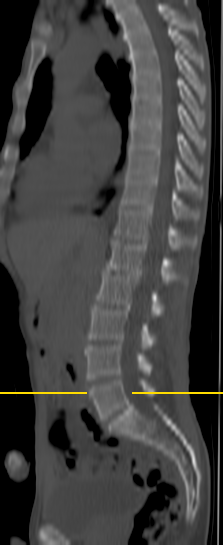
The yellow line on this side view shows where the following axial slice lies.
The line runs through the body of L5.
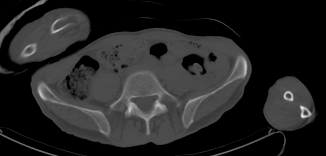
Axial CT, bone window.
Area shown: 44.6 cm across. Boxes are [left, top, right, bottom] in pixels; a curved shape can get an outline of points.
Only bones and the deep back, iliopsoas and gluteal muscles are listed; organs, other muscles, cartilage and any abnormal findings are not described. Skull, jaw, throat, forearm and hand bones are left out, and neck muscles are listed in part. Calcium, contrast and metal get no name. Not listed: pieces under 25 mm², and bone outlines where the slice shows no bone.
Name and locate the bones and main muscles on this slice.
The L5 vertebra is at outline 144,71 151,73 161,87 175,98 174,100 159,98 154,94 129,99 143,113 150,113 157,101 164,110 148,120 148,133 146,121 137,115 128,115 126,105 120,110 110,107 121,96 127,78 134,73. Left iliac bone: outline 240,55 246,62 245,75 206,97 197,106 191,123 185,127 182,116 186,103 221,86 232,73. Right iliac bone: outline 40,82 43,82 55,96 67,103 100,111 108,122 109,134 101,132 95,121 86,113 74,107 42,99 37,91. Left paraspinal muscles: [153, 115, 181, 141]. Right paraspinal muscles at [112, 117, 143, 144]. Left gluteus medius at outline 235,81 238,81 238,86 222,104 200,118 195,117 197,109 204,101. The right gluteus medius is at [50, 104, 96, 129]. Left psoas muscle at [161, 64, 189, 92]. Left iliacus muscle: [191, 88, 210, 97]. Right psoas muscle at [91, 74, 119, 100]. Right iliacus muscle: [64, 97, 94, 108].